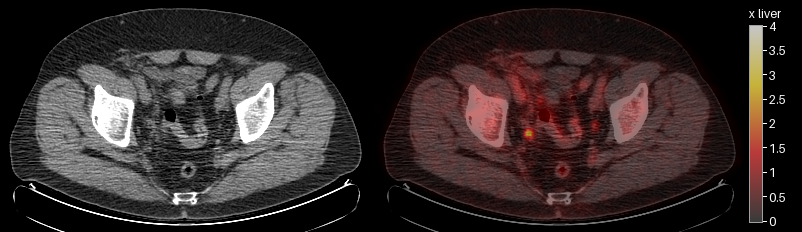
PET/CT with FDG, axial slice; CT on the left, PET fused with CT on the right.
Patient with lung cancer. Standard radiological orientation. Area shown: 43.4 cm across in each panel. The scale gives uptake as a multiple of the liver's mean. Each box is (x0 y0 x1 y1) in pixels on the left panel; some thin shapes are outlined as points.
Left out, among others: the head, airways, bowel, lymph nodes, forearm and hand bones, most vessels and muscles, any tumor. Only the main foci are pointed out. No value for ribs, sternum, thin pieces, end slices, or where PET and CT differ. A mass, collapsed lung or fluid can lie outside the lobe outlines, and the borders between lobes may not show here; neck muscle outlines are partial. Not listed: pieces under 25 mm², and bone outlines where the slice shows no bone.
The slice passes through the pelvis.
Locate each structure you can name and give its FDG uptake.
The left external iliac artery is at (221 78 231 93). Right external iliac artery at (133 76 144 87). Left external iliac vein: (215 91 226 109). Right external iliac vein at (139 86 149 103). Left gluteus maximus, (209 148 320 201), mean uptake 0.2 times the liver's. Right gluteus maximus, (42 142 159 200), mean uptake 0.3 times the liver's. Left gluteus medius, (266 82 330 149), mean uptake 0.3 times the liver's. Right gluteus medius (37 91 81 150): mean uptake 0.3 times the liver's. The left gluteus minimus is at (267 82 295 137), mean uptake 0.3 times the liver's. Right gluteus minimus, outline 74,89 79,92 92,125 102,137 101,142 88,136 71,115 69,104, mean uptake 0.3 times the liver's. Left iliopsoas, (230 63 281 101), mean uptake 0.2 times the liver's. Right iliopsoas, (84 67 134 98), mean uptake 0.4 times the liver's. Left ilium, (236 84 273 142), mean uptake 0.7 times the liver's. Right ilium and acetabulum, (92 86 133 146), mean uptake 0.9 times the liver's. Sacrum at (173 193 195 203).